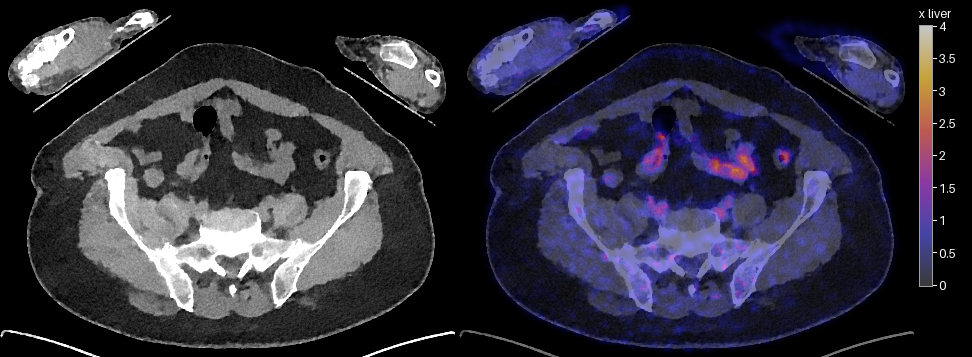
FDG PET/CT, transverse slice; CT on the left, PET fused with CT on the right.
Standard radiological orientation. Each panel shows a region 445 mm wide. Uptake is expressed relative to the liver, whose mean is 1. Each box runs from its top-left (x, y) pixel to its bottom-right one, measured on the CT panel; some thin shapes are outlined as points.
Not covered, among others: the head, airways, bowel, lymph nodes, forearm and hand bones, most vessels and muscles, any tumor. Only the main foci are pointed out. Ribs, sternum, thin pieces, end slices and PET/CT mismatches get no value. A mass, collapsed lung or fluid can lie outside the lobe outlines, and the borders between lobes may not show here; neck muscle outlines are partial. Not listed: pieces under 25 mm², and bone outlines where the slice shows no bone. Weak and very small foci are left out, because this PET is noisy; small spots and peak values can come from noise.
Pelvic level.
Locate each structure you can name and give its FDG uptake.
Structures:
Left iliac artery: (266, 197) to (274, 205)
Right iliac artery: (187, 200) to (194, 208)
Left iliac vein: (255, 205) to (269, 221)
Right iliac vein: (192, 206) to (203, 219)
Left deep back muscles: (238, 277) to (269, 315); mean uptake 0.4 times the liver's
Right deep back muscles: (196, 277) to (228, 316); mean uptake 0.4 times the liver's
Right gluteus maximus: (124, 291) to (172, 313); mean uptake 0.3 times the liver's
Left gluteus medius: (301, 196) to (379, 287); mean uptake 0.4 times the liver's
Right gluteus medius: (79, 203) to (165, 292); mean uptake 0.4 times the liver's
Right gluteus minimus: (101, 188) to (106, 201)
Left iliopsoas: (270, 177) to (345, 238); mean uptake 0.3 times the liver's
Right iliopsoas: (124, 183) to (188, 245); mean uptake 0.4 times the liver's
Left ilium: outline (350, 168) (361, 168) (368, 176) (361, 206) (310, 256) (296, 279) (295, 292) (281, 306) (276, 306) (271, 292) (274, 271) (290, 258) (297, 241) (313, 244) (339, 217) (345, 203) (345, 171); mean uptake 0.7 times the liver's
Right ilium: outline (121, 165) (124, 168) (127, 220) (151, 248) (167, 245) (170, 258) (187, 274) (192, 284) (192, 312) (177, 306) (164, 276) (111, 213) (111, 191) (105, 175) (110, 168); mean uptake 0.7 times the liver's
Sacrum: (168, 224) to (295, 278) and (230, 285) to (235, 290); mean uptake 0.6 times the liver's
There is also increased uptake at (267, 164) to (285, 177) and (253, 160) to (262, 170) (brightest of these: peak uptake 2.8 times the liver's mean), outside the named organs.